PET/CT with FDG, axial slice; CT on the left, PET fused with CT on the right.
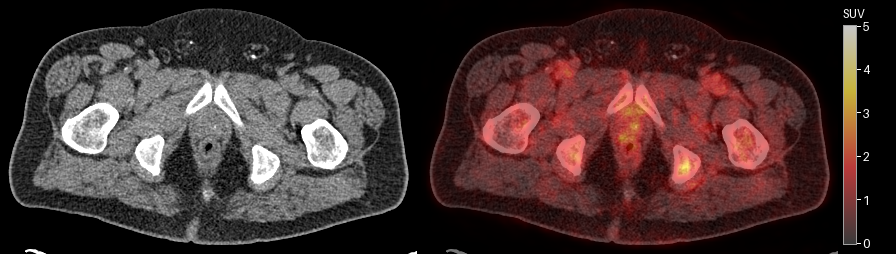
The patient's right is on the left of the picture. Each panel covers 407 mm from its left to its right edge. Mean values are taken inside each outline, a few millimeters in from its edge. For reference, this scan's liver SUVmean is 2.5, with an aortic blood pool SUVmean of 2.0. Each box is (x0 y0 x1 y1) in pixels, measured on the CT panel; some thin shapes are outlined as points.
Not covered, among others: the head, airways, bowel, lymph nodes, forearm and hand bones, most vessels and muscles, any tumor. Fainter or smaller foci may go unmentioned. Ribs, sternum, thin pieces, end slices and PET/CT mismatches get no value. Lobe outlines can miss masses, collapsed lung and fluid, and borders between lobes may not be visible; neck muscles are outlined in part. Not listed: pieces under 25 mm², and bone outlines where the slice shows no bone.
Pelvic level.
Outlined structures:
Left gluteus maximus: (228 173 360 219); SUVmean about 0.8
Right gluteus maximus: (48 153 176 213); SUVmean about 0.6
Left iliopsoas: (299 97 324 119); SUVmean about 1.2
Right iliopsoas: (102 74 132 102); SUVmean about 0.8
Left ischium: (251 145 278 184); SUVmean about 2.2
Left pubic bone: (214 83 243 130); SUVmean about 1.9
Right ischium: (136 136 164 175); SUVmean about 1.9
Right pubic bone: (185 83 210 115); SUVmean about 2.0
Coccyx or lowest sacrum: (204 191 210 198)
Left femur: (301 119 347 168); SUVmean about 1.7
Right femur: (62 103 118 153); SUVmean about 1.3